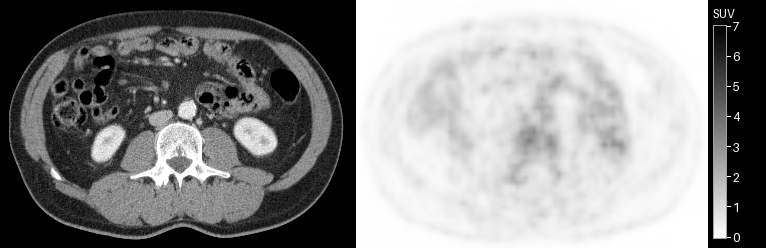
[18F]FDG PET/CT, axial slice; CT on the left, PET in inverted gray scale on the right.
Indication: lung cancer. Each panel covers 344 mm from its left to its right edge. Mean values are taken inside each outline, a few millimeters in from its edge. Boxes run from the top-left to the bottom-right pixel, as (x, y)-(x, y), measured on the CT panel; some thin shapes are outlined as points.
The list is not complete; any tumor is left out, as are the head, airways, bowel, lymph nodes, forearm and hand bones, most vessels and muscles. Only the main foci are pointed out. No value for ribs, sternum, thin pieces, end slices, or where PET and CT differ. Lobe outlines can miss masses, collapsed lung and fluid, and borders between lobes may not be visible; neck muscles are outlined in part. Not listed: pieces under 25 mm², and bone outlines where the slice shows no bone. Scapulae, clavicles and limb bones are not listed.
The slice passes through the abdomen.
The left kidney is at (234, 117)-(276, 155), SUVmean about 1.9. Right kidney at (91, 125)-(124, 161). The aorta is at (179, 102)-(196, 118), SUVmean about 2.0. Inferior vena cava (150, 109)-(172, 125): SUVmean about 1.1. The left deep back muscles are at (185, 179)-(258, 221), SUVmean about 0.7. Right deep back muscles (97, 182)-(176, 222): SUVmean about 0.7. The left psoas is at (203, 128)-(236, 167), SUVmean about 0.7. Right psoas (122, 133)-(153, 170): SUVmean about 0.7. The vertebra is at outline (171, 123) (184, 123) (195, 128) (201, 137) (201, 161) (229, 176) (208, 175) (200, 179) (188, 173) (179, 185) (175, 173) (166, 175) (158, 185) (149, 175) (131, 178) (156, 165) (159, 159) (157, 139) (160, 131), SUVmean about 2.2. Right rib at (52, 169)-(59, 178).